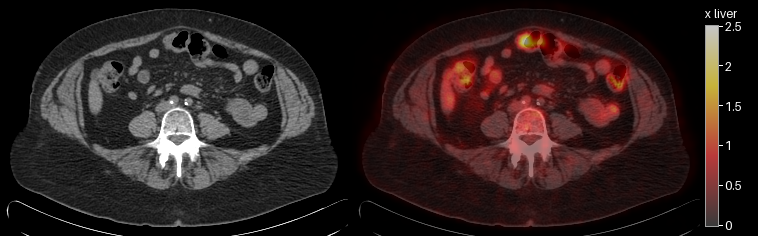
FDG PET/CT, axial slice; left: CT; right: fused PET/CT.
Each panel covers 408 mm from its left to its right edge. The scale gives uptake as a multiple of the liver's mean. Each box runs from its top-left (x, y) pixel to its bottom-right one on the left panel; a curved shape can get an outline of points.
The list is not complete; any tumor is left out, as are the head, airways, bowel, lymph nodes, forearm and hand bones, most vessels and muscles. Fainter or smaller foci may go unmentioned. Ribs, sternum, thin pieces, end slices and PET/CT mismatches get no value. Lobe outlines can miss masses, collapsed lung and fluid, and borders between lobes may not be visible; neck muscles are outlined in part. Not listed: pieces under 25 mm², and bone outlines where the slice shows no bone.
The slice passes through the abdomen.
On this slice:
Liver: (88, 80) to (103, 113); here 0.9 times the whole liver's mean
Left common iliac artery: (184, 98) to (192, 105)
Right common iliac artery: (169, 96) to (177, 104)
Right common iliac vein: (157, 103) to (167, 111)
Left deep back muscles: (184, 152) to (234, 187); mean uptake 0.3 times the liver's
Right deep back muscles: (120, 152) to (173, 187); mean uptake 0.3 times the liver's
Left psoas: (199, 114) to (226, 138); mean uptake 0.3 times the liver's
Right psoas: (130, 111) to (156, 137); mean uptake 0.3 times the liver's
Vertebra: outline (173, 109) (188, 113) (195, 137) (205, 145) (197, 149) (191, 146) (189, 150) (180, 153) (178, 175) (176, 155) (171, 151) (165, 152) (165, 144) (159, 149) (148, 145) (160, 135) (163, 118) and (160, 155) to (165, 162); mean uptake 0.8 times the liver's
Further areas of uptake in the abdomen or pelvis: (170, 37) to (176, 44); peak uptake 2.4 times the liver's mean.